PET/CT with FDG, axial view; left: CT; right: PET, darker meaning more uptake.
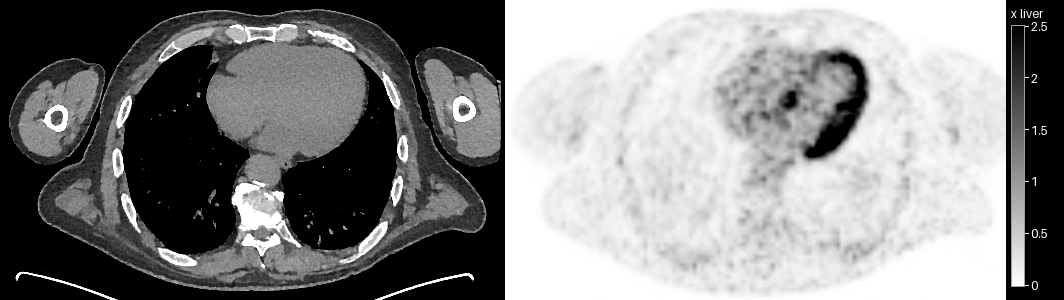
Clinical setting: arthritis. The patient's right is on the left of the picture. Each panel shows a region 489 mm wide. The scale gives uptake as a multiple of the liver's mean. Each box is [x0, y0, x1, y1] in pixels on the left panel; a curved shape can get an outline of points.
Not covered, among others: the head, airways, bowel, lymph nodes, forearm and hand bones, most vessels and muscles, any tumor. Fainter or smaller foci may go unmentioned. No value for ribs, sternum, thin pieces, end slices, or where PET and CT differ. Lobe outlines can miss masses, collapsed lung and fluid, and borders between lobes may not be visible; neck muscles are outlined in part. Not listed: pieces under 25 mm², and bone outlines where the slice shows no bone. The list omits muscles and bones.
The slice passes through the chest.
Outlined structures:
Left lower lobe: [282, 141, 396, 249]; mean uptake 0.2 times the liver's
Right lower lobe: [122, 126, 249, 254]; mean uptake 0.2 times the liver's
Right middle lobe: [124, 44, 217, 145]; mean uptake 0.1 times the liver's
Left upper lobe: [347, 64, 396, 149]; mean uptake 0.2 times the liver's
Myocardium: outline 330,53 346,54 362,71 365,82 362,106 353,126 336,146 319,155 304,155 298,148 322,142 340,126 349,112 355,95 355,79 350,68 337,59 323,64 272,119 269,108 277,94 304,65; mean uptake 2.2 times the liver's
Left atrium: [258, 124, 296, 152]; mean uptake 0.8 times the liver's
Right atrium: [207, 74, 268, 138]; mean uptake 0.9 times the liver's
Left ventricle: [273, 60, 354, 147]; mean uptake 1.2 times the liver's
Right ventricle: [230, 45, 331, 109]; mean uptake 0.8 times the liver's
Aorta: [244, 153, 280, 185]; mean uptake 0.8 times the liver's